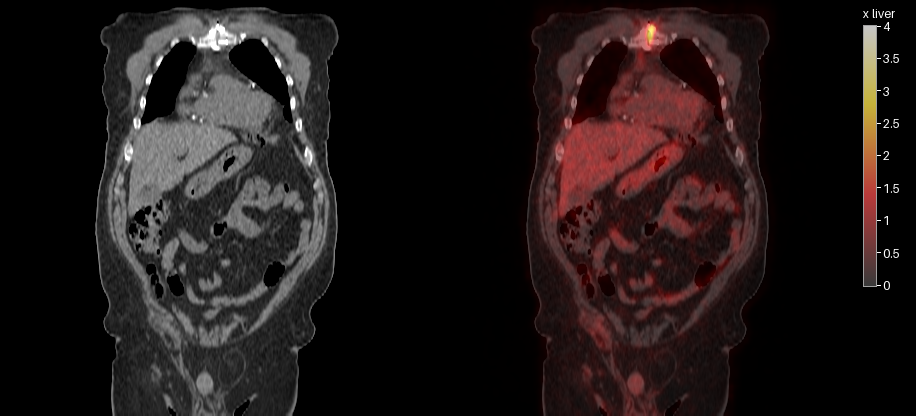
[18F]FDG PET/CT, coronal reformat; CT on the left, PET fused with CT on the right.
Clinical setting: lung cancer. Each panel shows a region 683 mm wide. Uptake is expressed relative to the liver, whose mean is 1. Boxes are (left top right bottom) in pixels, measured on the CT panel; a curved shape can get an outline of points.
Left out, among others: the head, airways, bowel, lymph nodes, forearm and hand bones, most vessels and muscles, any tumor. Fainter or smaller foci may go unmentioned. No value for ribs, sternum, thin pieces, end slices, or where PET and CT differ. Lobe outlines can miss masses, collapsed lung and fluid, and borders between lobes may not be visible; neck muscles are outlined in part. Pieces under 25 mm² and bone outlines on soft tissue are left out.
The plane lies in the front part of the trunk.
On this slice:
- Gallbladder: (140 188 161 205); mean uptake 0.7 times the liver's
- Liver: (127 122 236 215); here 1.0 times the whole liver's mean
- Right middle lobe: (143 81 180 121); mean uptake 0.3 times the liver's
- Left upper lobe: (231 41 289 118); mean uptake 0.2 times the liver's
- Right upper lobe: (152 44 193 87); mean uptake 0.2 times the liver's
- Stomach: (188 144 252 196); mean uptake 1.0 times the liver's
- Myocardium: (234 91 271 121); mean uptake 0.8 times the liver's
- Right atrium: (178 84 195 115)
- Left ventricle: (249 100 263 112)
- Right ventricle: (196 75 259 127); mean uptake 0.7 times the liver's
- Sternum: (199 25 236 49)
- Right ribs: (172 41 177 46) and (157 56 162 65) and (146 75 151 83) and (141 97 144 108) and (134 119 140 127) and (125 144 131 155)
- Left ribs: (262 38 266 46) and (276 59 280 68) and (286 75 292 87) and (290 97 294 108) and (296 119 300 130)
Focal uptake at the edge of the sternum, at (216 22 224 43): peak uptake 3.1 times the liver's mean.